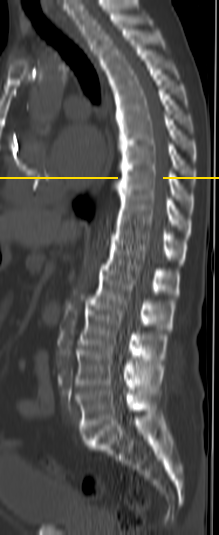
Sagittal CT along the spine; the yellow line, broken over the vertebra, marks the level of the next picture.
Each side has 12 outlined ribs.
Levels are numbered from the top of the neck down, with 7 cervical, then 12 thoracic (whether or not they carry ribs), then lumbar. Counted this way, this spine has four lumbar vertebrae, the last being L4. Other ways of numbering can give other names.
The slice is at T9.
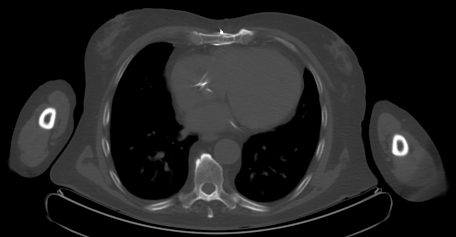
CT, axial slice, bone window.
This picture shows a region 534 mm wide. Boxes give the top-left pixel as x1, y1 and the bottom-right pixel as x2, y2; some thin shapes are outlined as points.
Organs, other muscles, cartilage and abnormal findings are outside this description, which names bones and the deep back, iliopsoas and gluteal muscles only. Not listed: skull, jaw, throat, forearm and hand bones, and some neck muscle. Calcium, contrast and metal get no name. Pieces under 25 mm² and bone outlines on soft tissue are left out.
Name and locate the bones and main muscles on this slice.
| Structure | Location |
|---|---|
| part of T8 | x1=207 y1=207 x2=212 y2=217 |
| T9 | x1=181 y1=154 x2=235 y2=209 |
| left rib 5 | x1=311 y1=68 x2=322 y2=93 |
| left rib 6 | x1=322 y1=107 x2=326 y2=127 |
| left rib 7 | x1=316 y1=139 x2=323 y2=159 |
| left rib 8 | x1=291 y1=174 x2=311 y2=199 |
| left rib 9 | outline 234,193 247,201 266,206 269,209 261,211 242,206 238,201 233,199 231,195 |
| right rib 5 | x1=115 y1=57 x2=130 y2=83 |
| right rib 6 | x1=103 y1=104 x2=108 y2=126 |
| right rib 7 | x1=102 y1=139 x2=108 y2=157 |
| right rib 8 | x1=110 y1=171 x2=122 y2=191 |
| right rib 9 | x1=145 y1=200 x2=172 y2=210 |
| sternum | x1=198 y1=31 x2=241 y2=44 |
| left humerus | x1=391 y1=133 x2=408 y2=157 |
| right humerus | x1=38 y1=107 x2=56 y2=129 |
| left paraspinal muscles | x1=213 y1=204 x2=246 y2=217 |
| right paraspinal muscles | x1=175 y1=203 x2=205 y2=216 |